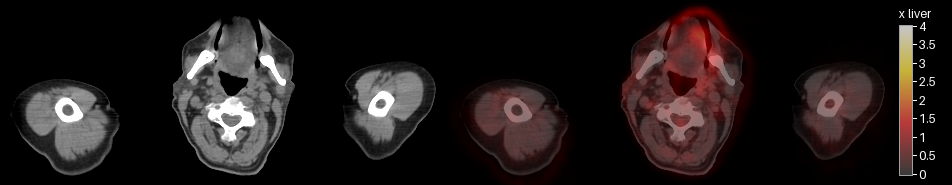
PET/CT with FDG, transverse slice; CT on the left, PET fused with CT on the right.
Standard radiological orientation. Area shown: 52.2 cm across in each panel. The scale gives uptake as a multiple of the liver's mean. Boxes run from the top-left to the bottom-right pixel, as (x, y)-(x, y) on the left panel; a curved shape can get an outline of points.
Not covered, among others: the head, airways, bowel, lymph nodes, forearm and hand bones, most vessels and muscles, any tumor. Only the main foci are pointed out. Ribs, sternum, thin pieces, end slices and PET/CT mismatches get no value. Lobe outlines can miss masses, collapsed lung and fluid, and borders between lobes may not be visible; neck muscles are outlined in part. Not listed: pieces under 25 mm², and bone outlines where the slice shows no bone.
Level of the upper cervical spine.
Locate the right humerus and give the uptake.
At (56, 98)-(81, 121); about 0.3 x liver.
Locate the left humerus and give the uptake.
At (369, 91)-(393, 116); about 0.4 x liver.
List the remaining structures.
Cervical vertebra: (206, 100)-(254, 140)
Focal uptake at the level of the upper neck, over 4 cm in front of the spine, at (244, 29)-(257, 45): up to 1.7 x liver.